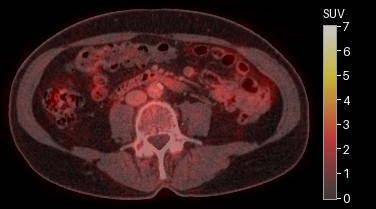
18F-FDG PET/CT, axial slice; PET fused with CT.
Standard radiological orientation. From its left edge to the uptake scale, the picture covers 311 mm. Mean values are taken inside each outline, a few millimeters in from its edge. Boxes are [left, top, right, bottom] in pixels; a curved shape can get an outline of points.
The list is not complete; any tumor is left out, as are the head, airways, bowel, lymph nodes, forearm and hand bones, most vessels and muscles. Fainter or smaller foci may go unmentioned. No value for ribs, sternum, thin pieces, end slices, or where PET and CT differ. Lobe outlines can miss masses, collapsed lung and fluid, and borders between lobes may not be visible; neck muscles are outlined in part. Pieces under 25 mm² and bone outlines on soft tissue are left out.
Abdominal level.
[{"structure": "aorta", "location": "[148, 83, 162, 97]"}, {"structure": "inferior vena cava", "location": "[126, 90, 145, 105]", "uptake": "SUVmean about 2.0"}, {"structure": "left deep back muscles", "location": "[169, 147, 223, 186]", "uptake": "SUVmean about 0.8"}, {"structure": "right deep back muscles", "location": "[101, 155, 157, 189]", "uptake": "SUVmean about 0.9"}, {"structure": "left psoas", "location": "[181, 103, 210, 134]", "uptake": "SUVmean about 0.9"}, {"structure": "right psoas", "location": "[111, 104, 133, 140]", "uptake": "SUVmean about 0.9"}, {"structure": "vertebrae (parts of two levels)", "location": "outline 149,103 170,106 179,131 200,143 186,140 180,149 169,146 162,156 163,179 153,149 146,148 140,155 135,154 133,146 120,149 137,138 135,123 138,113 and [144, 150, 151, 154]", "uptake": "SUVmean about 1.6"}]